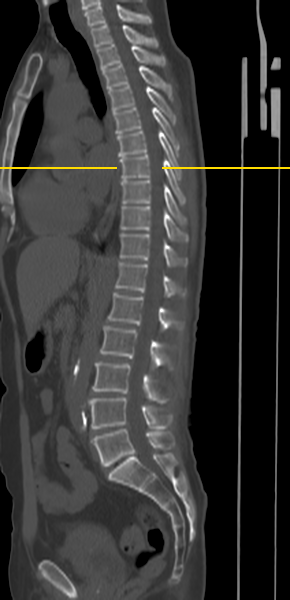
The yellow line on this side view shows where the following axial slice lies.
The slice is at T8.
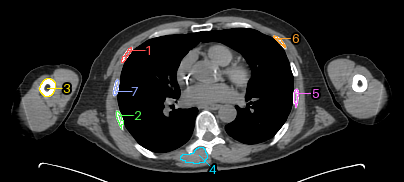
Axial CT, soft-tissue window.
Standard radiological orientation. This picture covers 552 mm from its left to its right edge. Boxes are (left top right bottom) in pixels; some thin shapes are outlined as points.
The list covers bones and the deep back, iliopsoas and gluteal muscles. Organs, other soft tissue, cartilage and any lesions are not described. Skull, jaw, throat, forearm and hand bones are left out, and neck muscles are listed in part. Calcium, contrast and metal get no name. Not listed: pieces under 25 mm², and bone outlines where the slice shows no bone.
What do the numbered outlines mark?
1: right rib 5
2: right rib 7
3: right humerus
4: right paraspinal muscles
5: left rib 7
6: left rib 5
7: right rib 6
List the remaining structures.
Part of T7: (207 148 211 153)
T8: (196 111 219 137) and outline 217,137 221,138 223,142 219,142 211,146 199,144 195,146 191,152 189,153 187,151 187,147 198,140 210,142
Left rib 6: (290 63 297 75)
Left rib 8: (271 123 287 144)
Right rib 8: (136 144 154 157)
Sternum: (191 23 211 31)
Left humerus: (352 75 366 91)
Left paraspinal muscles: (214 145 243 158)